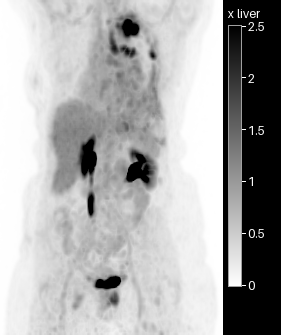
FDG PET maximum intensity projection (MIP), left anterior oblique view, rotated 25°, from the shoulders to the upper thighs; darker means more uptake.
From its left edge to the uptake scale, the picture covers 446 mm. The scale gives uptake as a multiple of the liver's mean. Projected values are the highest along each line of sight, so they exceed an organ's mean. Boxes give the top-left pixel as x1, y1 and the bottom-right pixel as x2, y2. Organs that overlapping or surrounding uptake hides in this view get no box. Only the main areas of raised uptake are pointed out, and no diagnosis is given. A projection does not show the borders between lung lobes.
| Structure | Location | Uptake |
|---|---|---|
| heart | x1=75 y1=67 x2=128 y2=115 | peak uptake 1.2 times the liver's mean |
| liver | x1=49 y1=100 x2=127 y2=198 | projected value about 1.1 x the liver's mean |
| spleen | x1=121 y1=124 x2=161 y2=160 | projected value about 0.9 x the liver's mean |
| right kidney | x1=72 y1=135 x2=100 y2=188 | peak above 2.5 times the liver's mean, the top of the scale |
| left kidney | x1=125 y1=144 x2=159 y2=193 | peak above 2.5 times the liver's mean, the top of the scale |
| urinary bladder | x1=89 y1=274 x2=123 y2=290 | peak above 2.5 times the liver's mean, the top of the scale |
Focal uptake in the chest, left of the midline, at x1=114 y1=14 x2=140 y2=40: peak above 2.5 times the liver's mean, the top of the scale. There is a focus of increased uptake in the chest, left of the midline (peak above 2.5 times the liver's mean, the top of the scale), at x1=119 y1=44 x2=137 y2=58. Focal uptake in the chest, left of the midline, at x1=148 y1=49 x2=157 y2=59: peak uptake 2.4 times the liver's mean. There is a focus of increased uptake in the chest, left of the midline (peak uptake 2.3 times the liver's mean), at x1=108 y1=32 x2=119 y2=55.
Further increased uptake at x1=86 y1=192 x2=94 y2=215 (peak above 2.5 times the liver's mean, the top of the scale) lies outside the named organs, though on this projection it may overlap them.